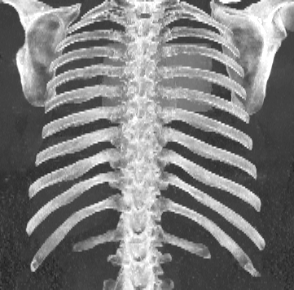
Thick-slab coronal CT projection of the posterior ribs.
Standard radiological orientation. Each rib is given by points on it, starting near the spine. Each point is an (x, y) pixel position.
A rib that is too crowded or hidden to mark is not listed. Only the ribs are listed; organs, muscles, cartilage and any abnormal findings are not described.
Right 1st rib: (116, 7) (95, 10)
Left 1st rib: (174, 7) (195, 9)
Right 2nd rib: (115, 18) (94, 20) (73, 27)
Left 2nd rib: (173, 16) (194, 19)
Right 3rd rib: (114, 36) (93, 35) (72, 38)
Left 3rd rib: (172, 33) (193, 31) (214, 36)
Right 4th rib: (113, 54) (93, 52) (72, 56)
Left 4th rib: (172, 50) (193, 50) (213, 53)
Right 5th rib: (113, 70) (92, 70) (71, 74)
Left 5th rib: (171, 71) (192, 72) (212, 77)
Right 6th rib: (112, 91) (91, 92) (70, 95)
Left 6th rib: (170, 93) (191, 95) (211, 100)
Right 7th rib: (111, 113) (90, 115) (69, 120)
Left 7th rib: (169, 113) (190, 117) (211, 125)
Right 8th rib: (111, 134) (90, 139) (69, 145)
Left 8th rib: (169, 133) (190, 142) (211, 152)
Right 9th rib: (111, 156) (90, 162) (69, 172)
Left 9th rib: (169, 156) (190, 167) (211, 179)
Right 10th rib: (111, 176) (90, 183) (69, 194)
Left 10th rib: (169, 179) (190, 189) (211, 202)
Right 11th rib: (111, 201) (90, 209) (69, 223)
Left 11th rib: (169, 205) (190, 213) (210, 226)
Right 12th rib: (109, 236) (89, 242)
Left 12th rib: (169, 238) (189, 246) (208, 254)